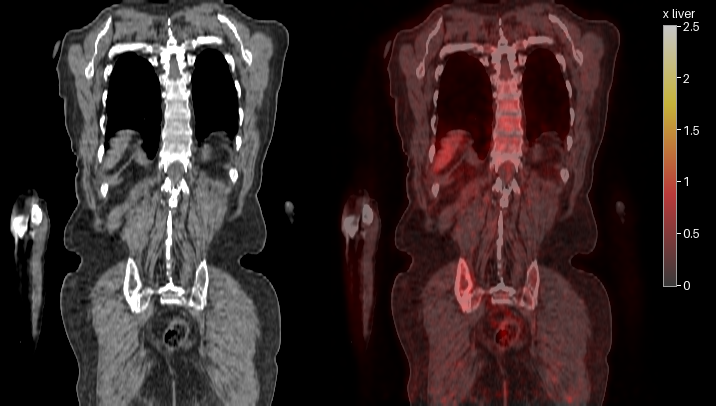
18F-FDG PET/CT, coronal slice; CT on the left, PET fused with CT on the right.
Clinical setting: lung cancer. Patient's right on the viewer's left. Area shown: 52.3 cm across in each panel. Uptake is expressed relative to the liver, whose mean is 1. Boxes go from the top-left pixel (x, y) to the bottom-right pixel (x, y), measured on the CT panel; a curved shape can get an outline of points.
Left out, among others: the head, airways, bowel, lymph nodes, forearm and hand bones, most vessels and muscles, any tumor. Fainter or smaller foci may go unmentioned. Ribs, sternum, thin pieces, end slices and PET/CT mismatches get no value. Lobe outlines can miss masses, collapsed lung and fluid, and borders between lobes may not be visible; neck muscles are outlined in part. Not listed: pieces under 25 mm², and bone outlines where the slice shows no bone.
The plane lies in the back part of the trunk.
Outlined structures:
Liver: (106, 131) to (132, 168)
Lower lobe of the left lung: (193, 50) to (237, 140); about 0.2 x liver
Lower lobe of the right lung: (106, 53) to (160, 155); about 0.2 x liver
Left paraspinal muscles: (173, 187) to (219, 286) and (173, 19) to (196, 43); about 0.3 x liver
Right paraspinal muscles: (123, 191) to (166, 286) and (143, 22) to (166, 46); about 0.3 x liver
Left gluteus maximus: (202, 269) to (257, 405); about 0.2 x liver
Right gluteus maximus: (92, 262) to (143, 405); about 0.3 x liver
Left iliac bone: (195, 259) to (207, 296); about 0.5 x liver
Right iliac bone: (123, 259) to (140, 311); about 0.7 x liver
Sacrum: (157, 278) to (185, 305) and (136, 290) to (153, 311) and (189, 287) to (203, 308); about 0.5 x liver
Right humerus: (32, 206) to (42, 224); about 0.1 x liver
Left scapula: outline (218, 16) (223, 16) (229, 22) (233, 22) (233, 27) (241, 41) (242, 49) (248, 50) (250, 53) (250, 65) (247, 65) (247, 62) (243, 58) (241, 47) (238, 46) (234, 31) (224, 21) (220, 21)
Right scapula: outline (109, 19) (108, 30) (105, 31) (104, 36) (99, 37) (96, 47) (96, 55) (93, 59) (93, 74) (91, 77) (87, 77) (85, 72) (89, 62) (92, 61) (92, 53) (95, 52) (98, 34) (106, 27) (106, 22)
Vertebrae (parts of 13 levels): (169, 28) to (171, 36) and (166, 37) to (175, 46) and (151, 41) to (193, 58) and (177, 56) to (184, 74) and (161, 59) to (168, 77) and (164, 78) to (187, 99) and (165, 100) to (189, 115) and (163, 116) to (191, 133) and (161, 134) to (190, 155) and (162, 156) to (188, 171) and (161, 178) to (169, 190) and outline (181, 181) (185, 181) (187, 193) (184, 193) (182, 187) (180, 186) (175, 197) (176, 205) (169, 205) (173, 187) (173, 190) (177, 191) and (167, 212) to (171, 230) and (166, 231) to (171, 243) and (166, 244) to (169, 258); about 0.6 x liver
Right ribs: (109, 44) to (149, 58) and (150, 56) to (157, 65) and (104, 66) to (110, 80) and (160, 75) to (165, 83) and (103, 91) to (106, 105) and (100, 116) to (103, 130) and (98, 147) to (102, 161) and (101, 184) to (106, 196)
Left ribs: (196, 37) to (220, 43) and (226, 53) to (234, 68) and (187, 56) to (194, 65) and (185, 72) to (190, 80) and (235, 81) to (239, 96) and (239, 109) to (242, 124) and (237, 137) to (240, 149) and (231, 169) to (237, 180)